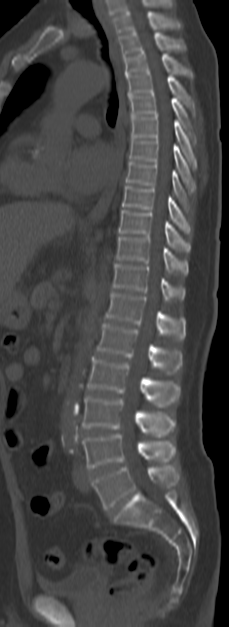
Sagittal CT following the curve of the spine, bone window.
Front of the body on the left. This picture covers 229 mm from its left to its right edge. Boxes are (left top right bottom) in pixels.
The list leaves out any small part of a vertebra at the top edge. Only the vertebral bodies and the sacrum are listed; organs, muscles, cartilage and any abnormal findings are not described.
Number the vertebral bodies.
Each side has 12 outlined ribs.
Numbering runs down from C1 and counts 12 vertebrae as thoracic, with or without ribs. That leaves six lumbar vertebrae above the sacrum. Other ways of numbering can give other names.
C7 at (108 0 127 12) (only partly shown). T1 at (114 15 133 31). The T2 vertebra is at (120 36 139 53). T3: (126 56 147 71). T4: (129 75 152 92). T5 at (131 96 155 113). T6 at (132 117 158 137). T7 at (131 141 158 161). T8 at (128 165 156 185). The T9 vertebra is at (124 188 153 209). T10 at (120 213 151 233). T11 at (117 237 149 260). T12: (114 264 147 290). L1: (108 294 144 321). L2 at (98 324 135 355). L3 at (90 360 128 391). L4 at (84 398 122 428). L5: (84 435 123 466). L6: (95 468 133 506). The sacrum and coccyx are at (114 492 198 614).